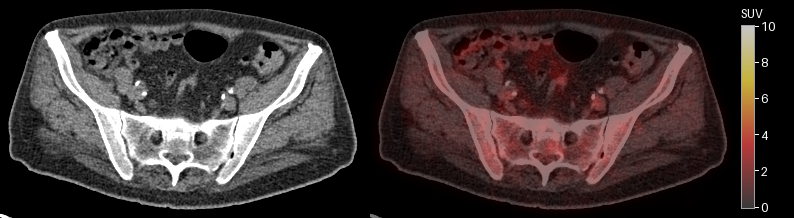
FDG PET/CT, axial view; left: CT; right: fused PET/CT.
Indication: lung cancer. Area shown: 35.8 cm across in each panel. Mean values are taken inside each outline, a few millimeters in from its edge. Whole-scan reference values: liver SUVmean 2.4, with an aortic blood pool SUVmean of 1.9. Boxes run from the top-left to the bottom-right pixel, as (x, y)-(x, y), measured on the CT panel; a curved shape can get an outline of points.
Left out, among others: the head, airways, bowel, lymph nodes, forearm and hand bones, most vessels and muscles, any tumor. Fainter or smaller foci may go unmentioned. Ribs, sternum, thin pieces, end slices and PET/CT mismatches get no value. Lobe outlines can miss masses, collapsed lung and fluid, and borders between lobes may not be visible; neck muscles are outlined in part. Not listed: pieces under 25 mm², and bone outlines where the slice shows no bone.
Pelvic level.
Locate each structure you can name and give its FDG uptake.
Outlined structures:
Right iliac artery: (135, 80)-(143, 87)
Left iliac vein: (222, 97)-(235, 110)
Right iliac vein: (127, 87)-(140, 99)
Left paraspinal muscles: (181, 171)-(211, 190); mean SUV 0.8
Right paraspinal muscles: (139, 167)-(169, 189); mean SUV 0.7
Left gluteus maximus: (236, 151)-(305, 183); mean SUV 0.7
Right gluteus maximus: outline (39, 128) (54, 131) (91, 151) (114, 173) (102, 175) (69, 153) (47, 149) (39, 139); mean SUV 0.6
Left gluteus medius: (255, 74)-(331, 152); mean SUV 0.9
Right gluteus medius: outline (38, 63) (46, 67) (52, 86) (61, 98) (94, 123) (100, 134) (100, 147) (90, 146) (72, 133) (56, 129) (35, 106) (32, 82); mean SUV 0.9
Left gluteus minimus: outline (316, 60) (320, 63) (320, 69) (309, 95) (286, 112) (275, 115) (278, 108) (301, 92) (307, 74)
Right gluteus minimus: outline (47, 51) (54, 57) (58, 73) (67, 89) (80, 100) (81, 106) (68, 99) (56, 87) (45, 58)
Left iliopsoas muscle: outline (299, 53) (303, 53) (303, 58) (286, 89) (260, 110) (244, 112) (235, 92) (236, 80) (254, 77) (258, 85) (263, 85) (285, 70); mean SUV 0.8
Right iliopsoas muscle: (70, 53)-(132, 106); mean SUV 0.9
Left iliac bone: outline (309, 43) (320, 48) (321, 52) (309, 67) (300, 92) (266, 117) (243, 163) (228, 181) (219, 183) (216, 179) (232, 150) (239, 117) (268, 107) (287, 89) (309, 50); mean SUV 1.6
Right iliac bone: outline (55, 30) (80, 86) (96, 102) (121, 113) (120, 136) (131, 162) (131, 178) (124, 178) (113, 166) (95, 114) (65, 84) (55, 53) (45, 39) (45, 34); mean SUV 1.6
Sacrum: (121, 113)-(235, 184); mean SUV 1.6